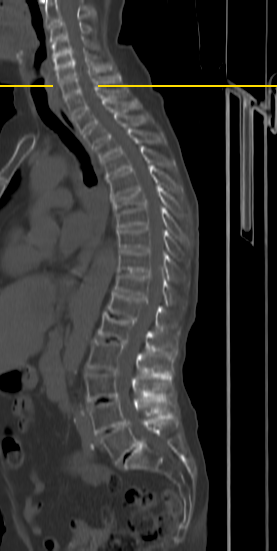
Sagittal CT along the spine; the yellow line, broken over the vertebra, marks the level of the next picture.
The slice is at C7.
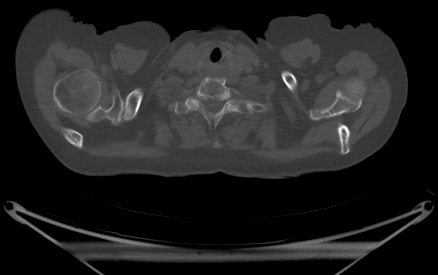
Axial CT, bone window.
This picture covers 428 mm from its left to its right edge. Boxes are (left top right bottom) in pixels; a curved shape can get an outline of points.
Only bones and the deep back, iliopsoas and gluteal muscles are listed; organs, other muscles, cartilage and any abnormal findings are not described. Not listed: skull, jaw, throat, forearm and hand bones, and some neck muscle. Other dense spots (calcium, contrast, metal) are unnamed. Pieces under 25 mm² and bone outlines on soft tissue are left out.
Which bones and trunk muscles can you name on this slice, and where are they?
C7 at (196 78 231 99) and outline 187,97 194,105 201,106 211,116 219,112 224,106 231,108 231,110 224,113 214,127 209,125 201,112 190,107 186,101. The part of T1 is at (225 101 251 113) and (175 102 190 113) and (191 99 201 105). Left clavicle at (282 71 297 92). The right clavicle is at (122 90 141 120). Left humerus at (340 77 367 101). Right humerus at (53 69 100 115). Left scapula: outline 339,89 362,102 356,110 346,112 340,118 350,132 346,153 341,152 335,120 310,116 312,109 328,106. The right scapula is at (84 94 123 123) and (62 128 82 147). Left paraspinal muscles at (221 119 248 145). Right paraspinal muscles: (177 116 205 143). Left rib at (249 101 265 111).